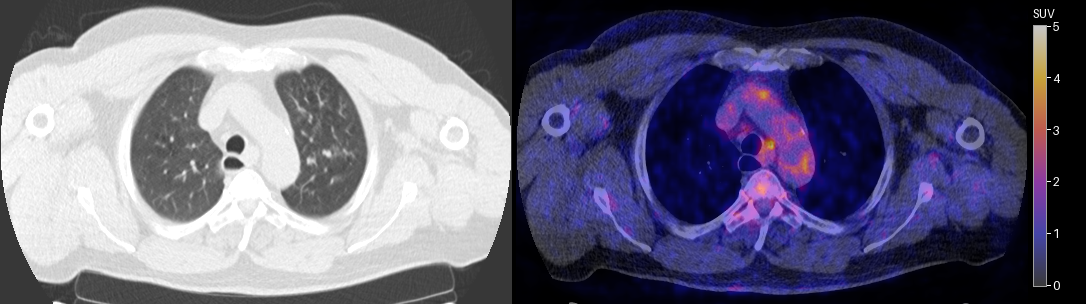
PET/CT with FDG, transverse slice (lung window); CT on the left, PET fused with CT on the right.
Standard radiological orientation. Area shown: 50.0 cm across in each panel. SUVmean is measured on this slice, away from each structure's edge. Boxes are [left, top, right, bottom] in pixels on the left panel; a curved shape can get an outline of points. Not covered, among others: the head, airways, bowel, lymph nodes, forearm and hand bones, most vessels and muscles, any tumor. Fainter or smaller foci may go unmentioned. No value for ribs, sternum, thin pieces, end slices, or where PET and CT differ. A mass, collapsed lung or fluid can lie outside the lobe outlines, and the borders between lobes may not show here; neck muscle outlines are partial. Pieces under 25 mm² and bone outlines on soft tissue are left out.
Chest.
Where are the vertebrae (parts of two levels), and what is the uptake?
At [229, 170, 267, 197] and [211, 201, 242, 231] and [254, 203, 265, 214] and [268, 215, 283, 228] and [238, 221, 253, 249]; mean SUV 1.8.
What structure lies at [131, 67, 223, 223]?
Upper lobe of the right lung, mean SUV 0.6.
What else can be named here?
Right paraspinal muscles: [204, 224, 240, 252]; mean SUV 0.9
Left ribs: outline 372,156 374,172 367,192 359,205 353,211 348,212 354,205 and outline 267,192 273,201 286,210 325,229 311,232 286,222 275,209 266,204 264,196
Right ribs: [120, 116, 136, 202] and outline 226,190 230,198 228,204 209,222 204,221 199,228 179,237 166,236 158,231 158,226 176,227 193,223 209,212
Aorta: [238, 101, 299, 186]; mean SUV 1.9
Right scapula: outline 80,188 89,191 95,213 102,226 114,238 130,245 132,250 110,238 101,229 98,221 85,210 78,199; mean SUV 1.1
Right humerus: [26, 105, 53, 136]; mean SUV 0.8
Upper lobe of the left lung: [275, 64, 367, 217]; mean SUV 0.5
Sternum: [232, 49, 268, 70]
Left humerus: [440, 118, 468, 149]; mean SUV 0.5
Left scapula: outline 408,182 414,184 416,187 414,198 402,207 394,219 375,238 350,251 351,246 370,239 389,222 400,204 404,185; mean SUV 1.5
Left paraspinal muscles: [252, 223, 290, 251]; mean SUV 0.9
Focal uptake in the chest, near the midline, next to the aorta, at [249, 141, 257, 148]: SUV up to 4.4 here.